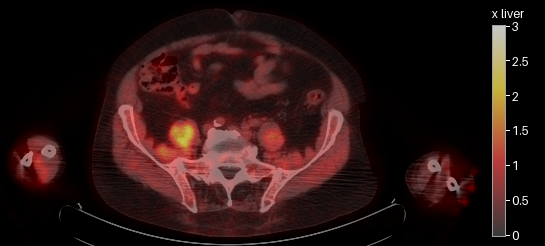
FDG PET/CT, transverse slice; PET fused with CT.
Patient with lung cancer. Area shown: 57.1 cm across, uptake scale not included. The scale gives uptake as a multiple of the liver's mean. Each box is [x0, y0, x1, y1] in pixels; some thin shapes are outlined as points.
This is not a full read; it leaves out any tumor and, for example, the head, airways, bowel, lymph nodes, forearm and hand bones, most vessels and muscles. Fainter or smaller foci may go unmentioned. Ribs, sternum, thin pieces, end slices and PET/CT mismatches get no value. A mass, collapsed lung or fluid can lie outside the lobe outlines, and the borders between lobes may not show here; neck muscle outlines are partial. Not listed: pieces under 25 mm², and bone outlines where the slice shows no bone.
The slice passes through the pelvis.
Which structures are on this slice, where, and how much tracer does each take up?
Outlined structures:
- Left iliac artery: [243, 119, 259, 126]
- Right iliac artery: [213, 117, 224, 126]
- Left iliac vein: [240, 126, 251, 137]
- Right common iliac vein: [202, 124, 210, 132]
- Left paraspinal muscles: [234, 188, 258, 210]; about 0.3 x liver
- Right paraspinal muscles: [198, 187, 224, 211]; about 0.3 x liver
- Left gluteus medius: outline 343,129 347,133 347,151 340,167 318,186 303,194 287,200 279,199 279,193 292,180 317,163 333,147; about 0.7 x liver
- Right gluteus medius: outline 115,128 121,131 134,152 174,182 178,189 176,197 146,186 120,168 112,150; about 0.6 x liver
- Left iliacus muscle: outline 323,121 326,123 324,140 314,155 305,162 290,167 278,163 279,159 302,153 310,147 315,142; about 0.8 x liver
- Left psoas muscle: [257, 123, 282, 153]; about 1.0 x liver
- Right iliopsoas muscle: [137, 121, 198, 159]; about 1.3 x liver outside the focus
- Left iliac bone: outline 331,110 342,116 342,123 333,143 307,167 288,179 275,194 273,203 265,211 261,211 262,197 277,170 297,170 318,153 326,137; about 0.7 x liver
- Right iliac bone: outline 122,105 132,108 136,134 146,150 163,164 178,159 178,165 193,194 196,211 189,210 182,203 182,194 173,177 130,140 119,114; about 0.8 x liver
- Sacrum: [178, 147, 276, 198]; about 0.7 x liver
- Vertebra: [207, 131, 237, 143]
Focal uptake in the right iliopsoas muscle, at [178, 127, 190, 144]: up to 2.4 x liver.